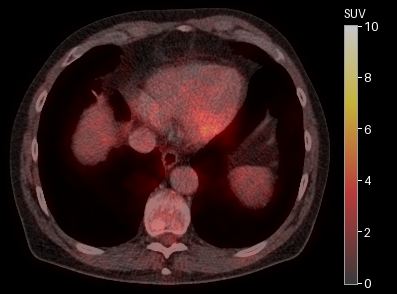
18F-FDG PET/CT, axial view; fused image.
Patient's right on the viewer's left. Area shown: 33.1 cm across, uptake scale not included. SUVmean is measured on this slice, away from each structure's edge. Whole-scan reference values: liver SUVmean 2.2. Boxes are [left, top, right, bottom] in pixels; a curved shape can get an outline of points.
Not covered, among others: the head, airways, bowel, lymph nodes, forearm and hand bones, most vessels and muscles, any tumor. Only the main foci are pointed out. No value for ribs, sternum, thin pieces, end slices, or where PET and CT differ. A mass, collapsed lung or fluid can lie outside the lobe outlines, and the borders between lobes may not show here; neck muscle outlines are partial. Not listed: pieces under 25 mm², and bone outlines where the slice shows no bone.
Thoracic level.
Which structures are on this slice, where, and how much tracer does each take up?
Left lower lobe, [238, 64, 304, 215] and [191, 145, 223, 223], SUVmean 0.3, well below the liver. The right lower lobe is at [38, 79, 154, 225] and [111, 94, 125, 118], SUVmean 0.3, well below the liver. Right middle lobe, [54, 45, 119, 84], SUVmean 0.2, well below the liver. Left upper lobe: [234, 44, 275, 66]. Myocardium [180, 67, 247, 143]: SUVmean 2.9, above the liver. Left ventricle [208, 73, 239, 116]: SUVmean 1.6, below the liver. The right ventricle is at [140, 60, 221, 120], SUVmean 1.5, below the liver. Aorta, [171, 167, 198, 193], SUVmean 1.7, below the liver. Inferior vena cava, [129, 128, 154, 153], SUVmean 2.0, similar to the liver. Left deep back muscles, [172, 253, 228, 272], SUVmean 0.8. The right deep back muscles are at [109, 250, 161, 270], SUVmean 0.9. Vertebrae (parts of two levels), [145, 193, 188, 237] and [146, 242, 187, 257] and [163, 268, 170, 273], SUVmean 2.2. Right ribs at [62, 47, 79, 66] and [35, 91, 45, 112] and [32, 139, 37, 160] and [37, 187, 48, 215] and [78, 245, 104, 253]. Left ribs: [276, 53, 284, 59] and [297, 88, 305, 106] and [305, 131, 310, 150] and [297, 174, 307, 200] and [234, 242, 264, 255].